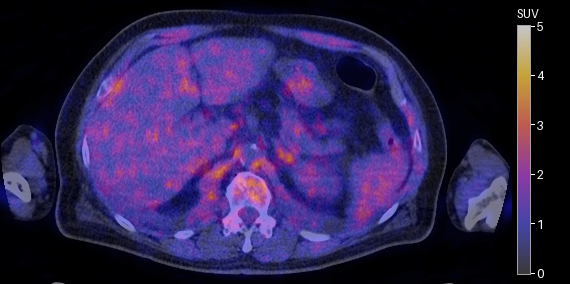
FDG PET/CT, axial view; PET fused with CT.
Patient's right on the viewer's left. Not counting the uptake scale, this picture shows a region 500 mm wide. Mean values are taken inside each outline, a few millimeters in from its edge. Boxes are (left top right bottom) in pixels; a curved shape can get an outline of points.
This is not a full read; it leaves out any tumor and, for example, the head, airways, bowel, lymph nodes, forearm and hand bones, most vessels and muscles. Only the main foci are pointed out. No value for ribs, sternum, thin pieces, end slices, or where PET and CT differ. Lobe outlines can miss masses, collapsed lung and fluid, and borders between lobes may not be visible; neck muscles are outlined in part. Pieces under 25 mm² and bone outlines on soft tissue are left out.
Abdomen.
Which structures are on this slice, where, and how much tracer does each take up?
Left adrenal gland at (272 138 297 161). Right adrenal gland at (194 156 210 169). The left kidney is at (292 161 337 195), SUVmean 1.6. Liver (91 38 274 206): SUVmean 1.5. The pancreas is at outline 278,107 293,108 303,129 315,141 340,139 344,147 323,154 300,151 281,132, SUVmean 1.3. Spleen, (349 153 408 218), SUVmean 1.8. The stomach is at (274 58 333 106), SUVmean 1.4. The aorta is at (238 144 262 167), SUVmean 1.3. Inferior vena cava (198 133 225 157): SUVmean 1.7. The portal and splenic vein is at (181 115 207 127) and (281 133 293 147). Left deep back muscles, (255 229 320 260), SUVmean 0.8. The right deep back muscles are at (167 227 240 255), SUVmean 0.8. Left humerus (465 177 506 228): SUVmean 0.3. Right humerus, (3 172 30 201), SUVmean 0.4. Vertebrae (parts of two levels) (223 172 276 237) and (234 225 254 251): SUVmean 2.2. Right ribs at (97 83 110 95) and (83 136 88 164) and (115 215 133 229) and (174 230 191 237). The left ribs are at (414 130 420 149) and (378 202 397 223) and (301 232 328 240).